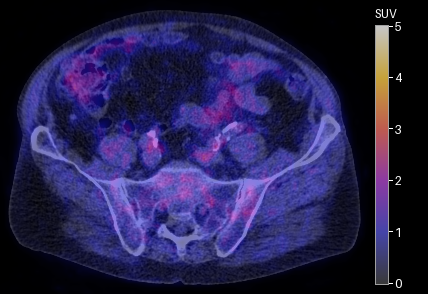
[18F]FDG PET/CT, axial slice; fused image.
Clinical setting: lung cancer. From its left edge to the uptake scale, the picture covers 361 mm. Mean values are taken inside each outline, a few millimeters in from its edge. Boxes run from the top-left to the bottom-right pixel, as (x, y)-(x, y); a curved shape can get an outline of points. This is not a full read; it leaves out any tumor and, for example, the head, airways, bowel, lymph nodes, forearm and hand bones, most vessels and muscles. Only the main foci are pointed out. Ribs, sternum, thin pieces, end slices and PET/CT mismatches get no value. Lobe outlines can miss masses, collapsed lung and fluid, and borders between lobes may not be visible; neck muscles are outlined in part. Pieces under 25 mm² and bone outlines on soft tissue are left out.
Pelvis.
On this slice:
- Left iliac artery: (216, 122)-(244, 142)
- Right iliac artery: (139, 131)-(156, 148)
- Left iliac vein: (196, 148)-(224, 165); SUVmean 1.6
- Right iliac vein: (142, 149)-(155, 167)
- Left deep back muscles: (188, 243)-(212, 262); SUVmean 0.8
- Right deep back muscles: (148, 237)-(175, 261); SUVmean 0.8
- Left gluteus maximus: (233, 208)-(323, 264); SUVmean 0.7
- Right gluteus maximus: (62, 209)-(118, 258); SUVmean 0.6
- Left gluteus medius: outline (333, 146) (341, 149) (341, 165) (326, 193) (266, 221) (257, 221) (260, 206) (277, 185) (291, 175) (315, 166); SUVmean 0.9
- Right gluteus medius: outline (36, 155) (64, 166) (92, 188) (104, 200) (107, 216) (94, 216) (51, 190) (34, 162); SUVmean 0.8
- Left iliopsoas: (230, 125)-(316, 176); SUVmean 0.9
- Right iliopsoas: (66, 134)-(135, 177); SUVmean 1.1
- Left ilium: outline (327, 112) (338, 123) (338, 133) (315, 159) (285, 171) (267, 186) (246, 234) (230, 253) (219, 256) (214, 243) (231, 221) (242, 190) (240, 182) (245, 178) (258, 180) (275, 174) (303, 157) (313, 145) (320, 118); SUVmean 1.2
- Right ilium: outline (39, 125) (47, 126) (56, 148) (86, 172) (103, 180) (121, 178) (122, 193) (144, 232) (141, 253) (133, 254) (123, 247) (103, 192) (90, 179) (69, 162) (34, 150) (31, 134); SUVmean 1.0
- Sacrum: (122, 166)-(241, 256); SUVmean 1.2